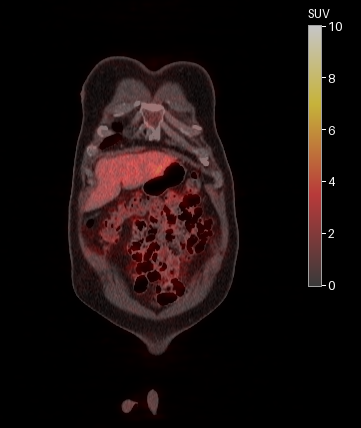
[18F]FDG PET/CT, coronal slice; PET fused with CT.
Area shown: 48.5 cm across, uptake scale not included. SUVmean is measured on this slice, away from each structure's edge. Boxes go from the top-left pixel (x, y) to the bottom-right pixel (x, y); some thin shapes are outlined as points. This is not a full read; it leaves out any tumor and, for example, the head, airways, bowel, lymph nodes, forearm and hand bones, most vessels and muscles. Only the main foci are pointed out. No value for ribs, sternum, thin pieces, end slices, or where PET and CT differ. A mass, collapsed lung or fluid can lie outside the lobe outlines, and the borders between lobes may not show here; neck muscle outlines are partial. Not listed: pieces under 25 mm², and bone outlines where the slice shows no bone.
The plane lies in the front part of the trunk.
[{"structure": "liver", "location": "(84, 150) to (175, 209)", "uptake": "SUVmean about 2.7"}, {"structure": "right middle lobe", "location": "(101, 135) to (118, 147) and (114, 126) to (119, 130)"}, {"structure": "stomach", "location": "(141, 160) to (186, 194)", "uptake": "SUVmean about 0.5; within 1 cm of its outline or inside it: peak SUV 4.5 in this picture"}, {"structure": "sternum", "location": "(140, 103) to (164, 140)"}, {"structure": "right ribs", "location": "(98, 128) to (99, 134) and (87, 146) to (91, 153)"}]